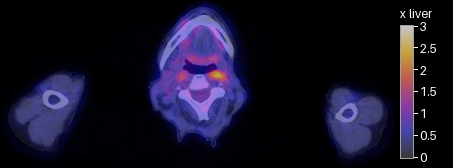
[18F]FDG PET/CT, axial slice; PET fused with CT.
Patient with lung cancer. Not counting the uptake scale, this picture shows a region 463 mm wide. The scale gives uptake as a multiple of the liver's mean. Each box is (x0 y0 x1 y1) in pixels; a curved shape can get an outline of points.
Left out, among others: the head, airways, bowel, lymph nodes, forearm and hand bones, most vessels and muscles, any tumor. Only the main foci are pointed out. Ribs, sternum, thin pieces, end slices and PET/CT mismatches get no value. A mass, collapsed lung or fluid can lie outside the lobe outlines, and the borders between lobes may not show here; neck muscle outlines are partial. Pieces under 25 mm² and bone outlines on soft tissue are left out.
Level of the upper cervical spine.
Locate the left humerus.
At (336 104 357 122).
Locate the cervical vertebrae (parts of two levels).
At (191 75 207 88) and outline 212,90 220,91 220,96 209,104 206,111 207,119 199,119 196,110 181,96 186,91 194,101 202,103 209,98 and (179 91 184 96).
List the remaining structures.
Right humerus: (43 91 67 108)
Focal uptake at the level of the upper neck, left of the midline, beside the spine, at (208 70 226 81): peak uptake 2.6 times the liver's mean.